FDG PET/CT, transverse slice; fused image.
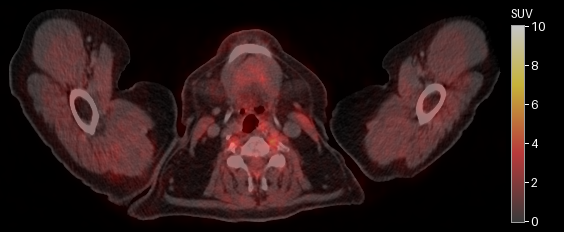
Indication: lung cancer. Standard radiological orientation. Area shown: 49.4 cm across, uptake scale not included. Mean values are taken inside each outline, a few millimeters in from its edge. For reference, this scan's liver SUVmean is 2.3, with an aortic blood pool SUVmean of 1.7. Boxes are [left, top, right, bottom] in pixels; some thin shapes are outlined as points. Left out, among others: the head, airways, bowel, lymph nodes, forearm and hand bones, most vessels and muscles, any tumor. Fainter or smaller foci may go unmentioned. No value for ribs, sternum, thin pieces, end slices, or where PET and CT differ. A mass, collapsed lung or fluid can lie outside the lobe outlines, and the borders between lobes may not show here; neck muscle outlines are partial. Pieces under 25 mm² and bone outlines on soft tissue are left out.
Level of the middle cervical spine.
[{"structure": "left humerus", "location": "[416, 83, 445, 124]", "uptake": "SUVmean about 1.3"}, {"structure": "right humerus", "location": "[70, 87, 98, 134]", "uptake": "SUVmean about 0.8"}, {"structure": "cervical vertebrae (parts of two levels)", "location": "[242, 137, 268, 156] and [228, 143, 234, 151] and [277, 143, 288, 151] and [269, 155, 284, 163] and [228, 157, 245, 168] and [229, 157, 239, 159] and [269, 161, 282, 165] and [249, 177, 253, 191] and [260, 178, 267, 189]", "uptake": "SUVmean about 1.6"}]
There is a focus of increased uptake at the level of the middle of the neck, left of the midline, next to the spine (peak SUV 4.6 in this picture), at [268, 134, 277, 148]. Focal uptake at the level of the middle of the neck, near the midline, in front of the spine, at [260, 122, 265, 130]: peak SUV 3.8 in this picture. At the edge of a vertebra, degenerative change or muscle can take up FDG; infection, inflammation or a tumor can look the same.